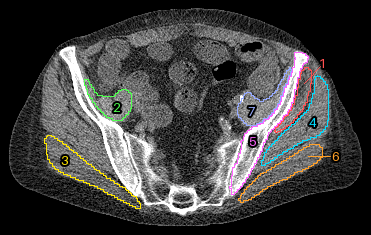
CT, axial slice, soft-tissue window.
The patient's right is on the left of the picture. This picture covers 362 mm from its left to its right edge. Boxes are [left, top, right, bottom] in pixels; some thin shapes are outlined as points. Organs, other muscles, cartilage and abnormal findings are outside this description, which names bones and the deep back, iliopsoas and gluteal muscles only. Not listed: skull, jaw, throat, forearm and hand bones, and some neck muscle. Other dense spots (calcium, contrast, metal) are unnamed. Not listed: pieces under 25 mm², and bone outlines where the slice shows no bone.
Pelvic level.
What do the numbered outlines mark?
1: left gluteus minimus
2: right iliopsoas
3: right gluteus maximus
4: left gluteus medius
5: left ilium
6: left gluteus maximus
7: left iliopsoas
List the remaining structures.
Right ilium: outline 69,46 74,47 83,85 91,102 122,129 126,151 136,175 133,189 121,182 107,154 100,127 78,102 69,66 60,55 60,50
Sacrum: outline 126,135 142,138 153,147 146,165 159,178 153,181 151,188 160,200 166,199 171,186 193,187 200,200 208,200 217,188 217,181 211,178 220,168 221,156 217,149 231,140 239,141 236,160 228,176 228,194 220,205 201,205 185,214 171,211 163,203 146,205 137,191 140,180 127,148
Right gluteus medius: outline 47,78 56,81 66,108 102,146 108,158 106,165 94,162 76,145 46,128 43,87
Right gluteus minimus: outline 61,66 68,73 77,102 96,129 90,128 70,108 61,85